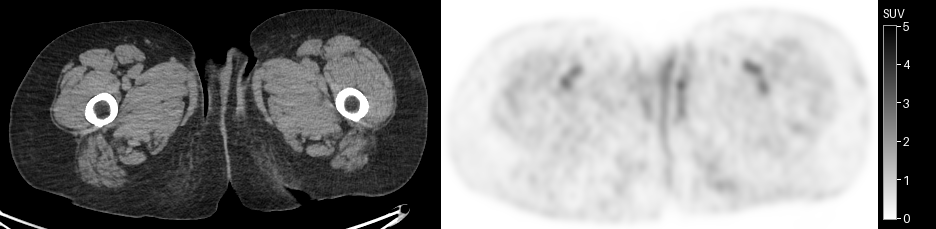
18F-FDG PET/CT, axial slice; CT on the left, PET in inverted gray scale on the right.
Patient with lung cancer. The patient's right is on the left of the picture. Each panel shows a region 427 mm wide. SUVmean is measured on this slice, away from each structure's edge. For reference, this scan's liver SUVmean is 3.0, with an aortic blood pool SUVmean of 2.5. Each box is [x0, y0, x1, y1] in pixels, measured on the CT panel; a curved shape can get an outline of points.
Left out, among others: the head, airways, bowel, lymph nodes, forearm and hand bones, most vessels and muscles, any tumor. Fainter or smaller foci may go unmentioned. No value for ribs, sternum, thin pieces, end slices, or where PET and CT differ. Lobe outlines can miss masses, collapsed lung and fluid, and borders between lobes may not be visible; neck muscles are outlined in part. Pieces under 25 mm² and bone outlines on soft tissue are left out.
Upper thighs.
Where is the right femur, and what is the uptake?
At [85, 93, 117, 126]; SUVmean 0.7.
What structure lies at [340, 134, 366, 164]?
Left gluteus maximus, SUVmean 0.6.
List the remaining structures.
Left femur: [336, 87, 368, 121]; SUVmean 0.7
Right gluteus maximus: [82, 144, 122, 183]; SUVmean 0.6